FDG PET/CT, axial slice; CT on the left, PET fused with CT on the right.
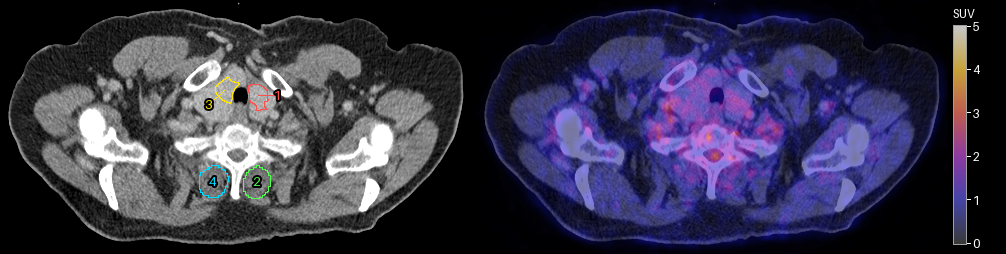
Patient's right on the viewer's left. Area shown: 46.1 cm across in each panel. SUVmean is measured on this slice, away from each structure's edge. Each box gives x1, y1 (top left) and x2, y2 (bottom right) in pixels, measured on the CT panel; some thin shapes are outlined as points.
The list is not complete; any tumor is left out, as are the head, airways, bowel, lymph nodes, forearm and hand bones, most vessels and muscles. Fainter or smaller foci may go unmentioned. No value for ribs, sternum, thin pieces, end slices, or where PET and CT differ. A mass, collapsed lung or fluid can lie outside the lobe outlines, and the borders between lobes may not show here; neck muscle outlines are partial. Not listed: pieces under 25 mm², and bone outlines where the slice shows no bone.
Lower neck and top of the chest.
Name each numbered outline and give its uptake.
1: left lobe of the thyroid, mean SUV 1.7
2: left paraspinal muscles, mean SUV 1.3
3: right lobe of the thyroid, mean SUV 1.5
4: right paraspinal muscles, mean SUV 1.2
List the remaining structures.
Left clavicle: x1=261 y1=70 x2=292 y2=96; mean SUV 0.9
Right clavicle: x1=184 y1=61 x2=219 y2=91; mean SUV 1.4
Left humerus: x1=366 y1=123 x2=393 y2=152; mean SUV 0.7
Right humerus: x1=78 y1=108 x2=109 y2=139; mean SUV 0.7
Left scapula: outline 364,137 389,154 385,163 370,170 369,176 379,190 369,206 360,210 365,188 363,175 355,171 332,174 326,161 335,154 352,153; mean SUV 0.8
Right scapula: outline 109,127 122,143 138,143 147,151 143,163 119,161 113,167 111,179 116,209 111,207 99,181 103,160 88,154 83,144 84,140 101,136; mean SUV 0.8
Vertebrae (parts of two levels): x1=225 y1=124 x2=250 y2=132 and outline 223,136 240,139 252,136 256,149 273,158 248,165 239,176 238,198 231,195 231,170 221,161 203,157 217,149; mean SUV 1.6
Right rib: x1=176 y1=139 x2=208 y2=154
Left rib: x1=264 y1=141 x2=300 y2=157